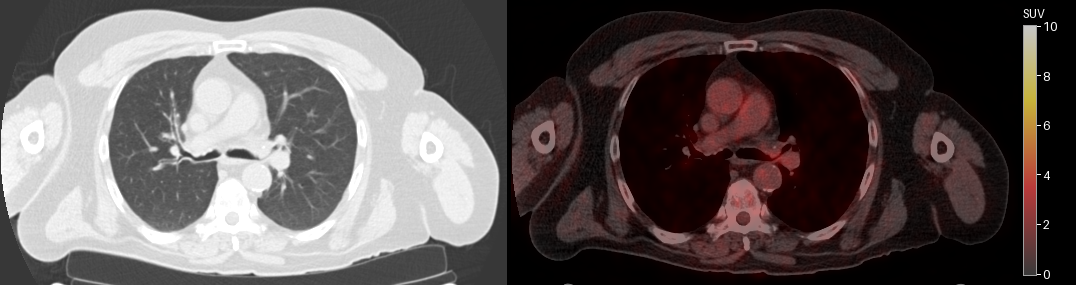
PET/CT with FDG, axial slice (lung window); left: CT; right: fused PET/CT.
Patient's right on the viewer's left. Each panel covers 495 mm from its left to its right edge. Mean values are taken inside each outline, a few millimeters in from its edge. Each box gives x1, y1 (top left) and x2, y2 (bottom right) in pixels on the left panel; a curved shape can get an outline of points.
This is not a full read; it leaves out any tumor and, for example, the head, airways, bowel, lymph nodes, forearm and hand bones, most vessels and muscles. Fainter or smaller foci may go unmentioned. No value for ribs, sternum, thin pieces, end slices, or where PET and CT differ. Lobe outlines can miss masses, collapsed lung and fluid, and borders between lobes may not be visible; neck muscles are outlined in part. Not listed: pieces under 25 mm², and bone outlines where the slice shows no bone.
Chest.
The lower lobe of the left lung is at x1=257 y1=164 x2=348 y2=230, mean SUV 0.7. Lower lobe of the right lung x1=141 y1=162 x2=217 y2=232: mean SUV 0.6. Upper lobe of the left lung x1=228 y1=53 x2=356 y2=184: mean SUV 0.4. The upper lobe of the right lung is at x1=109 y1=56 x2=211 y2=216, mean SUV 0.5. Aorta, x1=195 y1=79 x2=231 y2=113 and x1=241 y1=162 x2=271 y2=190, mean SUV 1.7. The pulmonary artery is at outline 244,91 253,97 254,102 254,119 248,130 271,153 287,154 287,166 275,166 270,159 255,153 242,133 224,136 200,150 191,146 194,137 207,133 223,121 235,97, mean SUV 1.7. Left paraspinal muscles, x1=240 y1=234 x2=279 y2=252, mean SUV 0.6. Right paraspinal muscles x1=186 y1=233 x2=230 y2=255: mean SUV 1.0. Left humerus, x1=420 y1=132 x2=442 y2=162, mean SUV 0.7. Right humerus, x1=21 y1=120 x2=43 y2=153, mean SUV 0.7. Sternum at x1=213 y1=40 x2=245 y2=52. Vertebrae (parts of two levels) x1=198 y1=180 x2=263 y2=240 and x1=232 y1=236 x2=237 y2=249: mean SUV 1.8. The right ribs are at x1=109 y1=77 x2=125 y2=109 and x1=100 y1=136 x2=108 y2=161 and x1=107 y1=180 x2=123 y2=212 and x1=207 y1=207 x2=213 y2=218 and x1=196 y1=224 x2=202 y2=230 and x1=141 y1=228 x2=179 y2=243. Left ribs at x1=329 y1=67 x2=353 y2=96 and x1=357 y1=120 x2=365 y2=146 and x1=348 y1=165 x2=362 y2=199 and x1=250 y1=206 x2=257 y2=217 and outline 331,220 333,220 331,226 317,238 300,240 295,236.